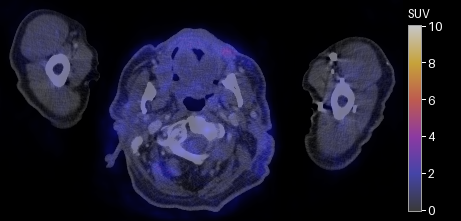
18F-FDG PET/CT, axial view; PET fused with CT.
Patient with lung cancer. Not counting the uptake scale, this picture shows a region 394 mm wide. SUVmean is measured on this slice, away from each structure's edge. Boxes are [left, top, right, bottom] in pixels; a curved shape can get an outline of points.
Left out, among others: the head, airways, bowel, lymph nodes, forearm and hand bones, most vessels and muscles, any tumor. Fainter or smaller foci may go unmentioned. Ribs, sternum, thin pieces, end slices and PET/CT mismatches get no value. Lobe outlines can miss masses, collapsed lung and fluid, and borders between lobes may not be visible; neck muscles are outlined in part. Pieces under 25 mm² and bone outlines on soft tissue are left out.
Level of the upper cervical spine.
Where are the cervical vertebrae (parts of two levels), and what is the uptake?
At [189, 118, 214, 139] and outline 183,120 185,137 178,145 189,154 207,155 201,163 192,162 174,153 170,145 157,142 157,138 168,139 168,134 163,134 163,127 and [219, 124, 224, 137]; SUVmean 1.0.
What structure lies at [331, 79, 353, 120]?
Left humerus, SUVmean 0.9.
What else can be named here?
Right humerus: [46, 54, 69, 86]; SUVmean 0.9